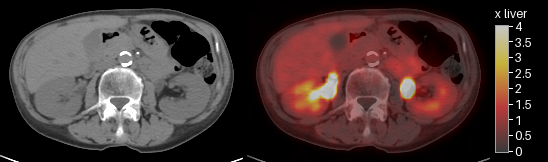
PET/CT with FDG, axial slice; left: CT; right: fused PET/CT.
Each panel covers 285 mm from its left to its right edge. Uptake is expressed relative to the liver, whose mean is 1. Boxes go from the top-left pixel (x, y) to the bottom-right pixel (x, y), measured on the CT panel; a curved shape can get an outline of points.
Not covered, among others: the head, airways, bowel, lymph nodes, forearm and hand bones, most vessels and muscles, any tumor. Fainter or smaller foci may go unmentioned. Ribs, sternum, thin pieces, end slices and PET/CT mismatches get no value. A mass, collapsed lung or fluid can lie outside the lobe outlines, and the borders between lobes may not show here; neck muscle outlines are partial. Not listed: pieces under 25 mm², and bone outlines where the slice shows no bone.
Abdominal level.
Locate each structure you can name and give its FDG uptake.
Gallbladder (83, 30) to (100, 52): about 0.3 x liver. The left kidney is at (158, 73) to (208, 120), about 1.3 x liver. Right kidney, (35, 77) to (80, 116), about 1.7 x liver. Liver (25, 17) to (124, 92): mean uptake on this slice 1.0 times the whole liver's mean. Pancreas: (103, 45) to (115, 52). Stomach with its contents, (133, 26) to (167, 58), about 0.6 x liver. Aorta at (118, 52) to (132, 63). IVC at (97, 57) to (114, 67). Left paraspinal muscles (127, 115) to (170, 144): about 0.4 x liver. The right paraspinal muscles are at (71, 117) to (114, 142), about 0.5 x liver. The left psoas muscle is at (145, 81) to (154, 105). The right psoas muscle is at (85, 80) to (95, 104). Vertebrae (parts of two levels) (84, 68) to (141, 120) and (107, 109) to (114, 117) and (123, 110) to (132, 117) and (116, 128) to (122, 135): about 0.6 x liver.
On PET there is increased uptake at (153, 77) to (168, 98), in or next to the left kidney (peak above the display maximum of 4 x liver). Increased uptake in or close to the right kidney lies at (48, 72) to (91, 109); peak above the display maximum of 4 x liver.